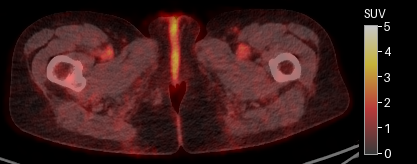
PET/CT with FDG, axial slice; fused image.
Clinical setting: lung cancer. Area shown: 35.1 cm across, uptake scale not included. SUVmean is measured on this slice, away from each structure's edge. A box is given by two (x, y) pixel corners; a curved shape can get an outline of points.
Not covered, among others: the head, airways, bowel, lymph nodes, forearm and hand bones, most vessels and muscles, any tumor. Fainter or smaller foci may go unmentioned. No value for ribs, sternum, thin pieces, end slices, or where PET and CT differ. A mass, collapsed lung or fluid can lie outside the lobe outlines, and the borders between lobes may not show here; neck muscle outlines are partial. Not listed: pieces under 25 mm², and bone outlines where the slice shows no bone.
Upper thighs.
The left gluteus maximus is at (230, 90)-(304, 134), SUVmean about 0.7. The right gluteus maximus is at (52, 100)-(132, 139), SUVmean about 0.7. Right iliopsoas: (82, 55)-(90, 65). Left femur, (269, 53)-(300, 82), SUVmean about 0.8. The right femur is at (47, 55)-(85, 90), SUVmean about 1.0.